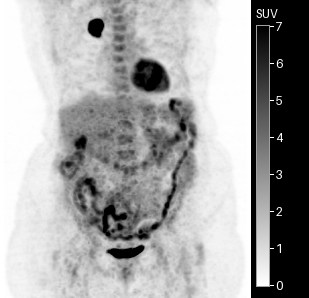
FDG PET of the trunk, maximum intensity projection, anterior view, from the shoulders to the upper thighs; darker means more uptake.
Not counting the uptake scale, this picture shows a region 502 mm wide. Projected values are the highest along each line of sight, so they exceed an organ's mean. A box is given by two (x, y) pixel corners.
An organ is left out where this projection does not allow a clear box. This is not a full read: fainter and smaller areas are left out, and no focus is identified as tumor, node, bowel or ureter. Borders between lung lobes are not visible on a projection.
Organs that stand out:
Heart: (103, 53)-(170, 102); peak over SUV 7, where the scale ends
Liver: (58, 94)-(155, 162); projected value about SUV 3.2
Left kidney: (138, 116)-(180, 171); peak SUV 6.2 in this picture
Urinary bladder: (105, 238)-(144, 259); peak over SUV 7, where the scale ends
There is a focus of increased uptake in the right lung field, in or next to the right upper lobe (peak over SUV 7, where the scale ends), at (87, 17)-(104, 37).
Further areas of uptake project over the abdomen or pelvis at (100, 186)-(150, 241), (74, 173)-(103, 232), (162, 98)-(186, 149), (145, 164)-(180, 232), (59, 150)-(85, 179) and (179, 114)-(196, 138); brightest of these: peak over SUV 7, where the scale ends.